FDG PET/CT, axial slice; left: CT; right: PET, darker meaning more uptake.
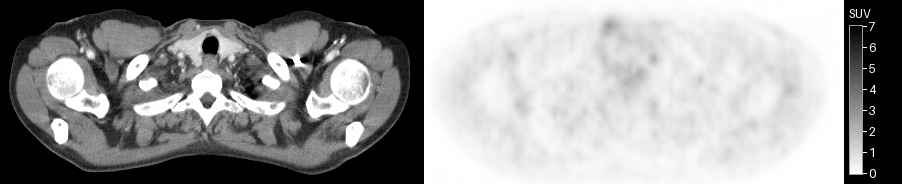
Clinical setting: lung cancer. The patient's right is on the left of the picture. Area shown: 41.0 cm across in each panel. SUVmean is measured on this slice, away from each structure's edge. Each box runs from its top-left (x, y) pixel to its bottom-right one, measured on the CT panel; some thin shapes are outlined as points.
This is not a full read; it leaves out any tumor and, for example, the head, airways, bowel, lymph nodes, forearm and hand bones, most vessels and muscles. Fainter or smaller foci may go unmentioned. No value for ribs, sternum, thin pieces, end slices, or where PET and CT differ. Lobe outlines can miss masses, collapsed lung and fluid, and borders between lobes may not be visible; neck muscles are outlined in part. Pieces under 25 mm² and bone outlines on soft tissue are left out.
Level of the thoracic inlet.
Left thyroid lobe (206, 31) to (236, 58): SUVmean 1.2. Right thyroid lobe, (180, 32) to (205, 65), SUVmean 1.0. Left deep back muscles, (212, 111) to (244, 140), SUVmean 0.6. Right deep back muscles, (169, 111) to (201, 136), SUVmean 0.8. Left clavicle: (267, 52) to (288, 79). Right clavicle, (127, 53) to (149, 78), SUVmean 0.3. Left humerus (331, 59) to (370, 105): SUVmean 0.8. Right humerus, (47, 58) to (83, 100), SUVmean 0.4. Left scapula, (307, 92) to (350, 117) and (345, 122) to (362, 146), SUVmean 0.7. Right scapula, (62, 88) to (108, 116) and (52, 119) to (68, 143), SUVmean 0.8. The vertebrae (parts of two levels) are at (192, 71) to (221, 92) and outline (197, 91) (202, 93) (197, 98) (206, 110) (217, 98) (213, 93) (236, 102) (241, 110) (217, 110) (208, 123) (193, 107) (172, 110) (178, 102), SUVmean 1.6. The right ribs are at (140, 79) to (156, 89) and (134, 92) to (184, 115). The left ribs are at (263, 76) to (277, 89) and (228, 90) to (284, 113).